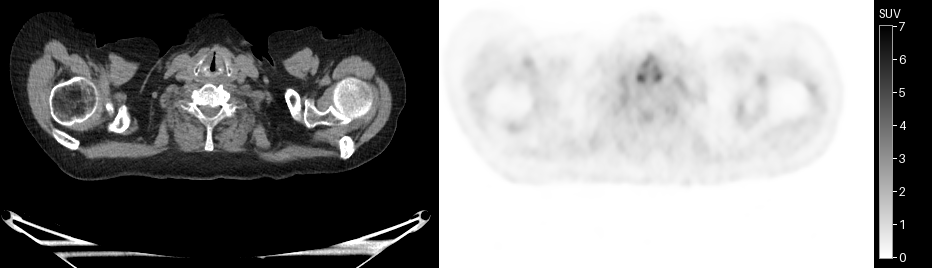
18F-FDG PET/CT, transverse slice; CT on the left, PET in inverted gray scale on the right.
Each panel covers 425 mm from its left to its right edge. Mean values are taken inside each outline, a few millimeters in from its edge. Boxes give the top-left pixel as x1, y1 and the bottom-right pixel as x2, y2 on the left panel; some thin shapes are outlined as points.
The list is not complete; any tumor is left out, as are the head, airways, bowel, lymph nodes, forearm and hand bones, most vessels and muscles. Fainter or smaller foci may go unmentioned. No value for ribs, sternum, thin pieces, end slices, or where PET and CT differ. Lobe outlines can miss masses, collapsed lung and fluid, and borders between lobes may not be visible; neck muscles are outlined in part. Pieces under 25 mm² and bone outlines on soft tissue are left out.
Level of the lower cervical spine.
[{"structure": "left deep back muscles (part)", "location": "x1=217 y1=122 x2=244 y2=148", "uptake": "SUVmean 0.8"}, {"structure": "right deep back muscles (part)", "location": "x1=174 y1=120 x2=200 y2=146", "uptake": "SUVmean 1.0"}, {"structure": "left clavicle", "location": "x1=286 y1=90 x2=301 y2=118"}, {"structure": "right clavicle", "location": "x1=107 y1=108 x2=128 y2=132", "uptake": "SUVmean 0.6"}, {"structure": "left humerus", "location": "x1=332 y1=78 x2=372 y2=120", "uptake": "SUVmean 0.2"}, {"structure": "right humerus", "location": "x1=50 y1=76 x2=97 y2=125", "uptake": "SUVmean 0.4"}, {"structure": "left scapula", "location": "x1=303 y1=101 x2=349 y2=126 and x1=339 y1=137 x2=354 y2=157", "uptake": "SUVmean 0.7"}, {"structure": "right scapula", "location": "x1=53 y1=129 x2=78 y2=149"}, {"structure": "cervical vertebrae (parts of two levels)", "location": "x1=192 y1=85 x2=225 y2=103 and outline 225,93 228,94 227,104 240,102 244,105 236,107 212,126 212,148 208,150 205,148 208,138 206,125 178,102 192,103 194,97 202,103 195,105 199,111 212,118 223,107 211,103"}]